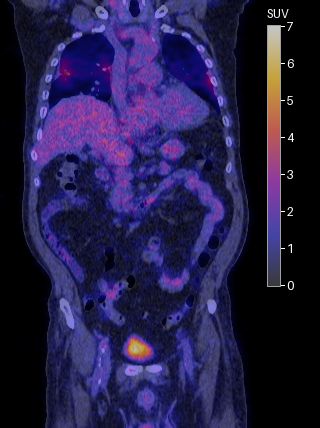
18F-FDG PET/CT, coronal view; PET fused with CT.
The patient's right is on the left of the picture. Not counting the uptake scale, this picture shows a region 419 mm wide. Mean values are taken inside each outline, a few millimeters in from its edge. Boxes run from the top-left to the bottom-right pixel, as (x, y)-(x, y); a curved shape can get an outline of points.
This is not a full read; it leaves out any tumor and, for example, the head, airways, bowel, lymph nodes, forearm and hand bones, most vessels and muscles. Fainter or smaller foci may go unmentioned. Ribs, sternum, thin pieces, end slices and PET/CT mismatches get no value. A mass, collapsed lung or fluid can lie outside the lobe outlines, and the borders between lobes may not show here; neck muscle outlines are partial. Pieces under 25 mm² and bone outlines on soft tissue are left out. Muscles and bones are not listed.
The plane lies in the middle of the trunk.
Structures:
Urinary bladder: (123, 336)-(152, 361); peak SUV 6.7 in this picture
Liver: (37, 96)-(132, 170); SUVmean 2.4
Right middle lobe: (49, 81)-(109, 106); SUVmean 1.1
Left upper lobe: (163, 34)-(218, 112); SUVmean 1.2
Right upper lobe: (54, 34)-(112, 85); SUVmean 1.3
Pancreas: (108, 176)-(132, 211) and (157, 161)-(170, 174); SUVmean 1.9
Stomach: (157, 139)-(184, 159); SUVmean 2.3
Left thyroid lobe: (133, 4)-(148, 22); SUVmean 1.3
Right thyroid lobe: (119, 8)-(132, 23); SUVmean 1.4
Myocardium: outline (174, 83) (184, 84) (190, 88) (207, 105) (208, 114) (196, 127) (181, 130) (163, 130) (155, 125) (152, 115) (157, 116) (166, 124) (185, 124) (197, 118) (202, 112) (199, 103) (184, 91) (174, 91) (165, 98) (159, 97) (161, 90); SUVmean 1.4
Right atrium: (116, 99)-(150, 129); SUVmean 2.1
Left ventricle: (149, 92)-(201, 123); SUVmean 2.0
Aorta: (129, 39)-(156, 68) and (134, 96)-(147, 106) and (130, 83)-(134, 87); SUVmean 2.0
Left external iliac or femoral artery: (182, 340)-(191, 367); SUVmean 1.6
Right external iliac or femoral artery: (97, 336)-(107, 361)
Right femoral artery: (93, 364)-(100, 382)
Left femoral vein: (179, 360)-(182, 369)
Right external iliac or femoral vein: (101, 347)-(109, 378); SUVmean 1.6
Inferior vena cava: (122, 126)-(135, 136)
Portal and splenic vein: (115, 169)-(132, 179) and (92, 148)-(98, 159) and (147, 167)-(154, 174)
Pulmonary artery: (133, 64)-(160, 83); SUVmean 2.1
Focal uptake in the chest, right of the midline, at (64, 71)-(68, 74): peak SUV 3.4 in this picture.